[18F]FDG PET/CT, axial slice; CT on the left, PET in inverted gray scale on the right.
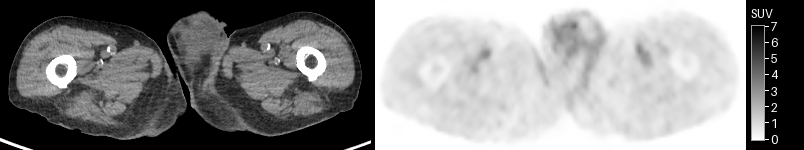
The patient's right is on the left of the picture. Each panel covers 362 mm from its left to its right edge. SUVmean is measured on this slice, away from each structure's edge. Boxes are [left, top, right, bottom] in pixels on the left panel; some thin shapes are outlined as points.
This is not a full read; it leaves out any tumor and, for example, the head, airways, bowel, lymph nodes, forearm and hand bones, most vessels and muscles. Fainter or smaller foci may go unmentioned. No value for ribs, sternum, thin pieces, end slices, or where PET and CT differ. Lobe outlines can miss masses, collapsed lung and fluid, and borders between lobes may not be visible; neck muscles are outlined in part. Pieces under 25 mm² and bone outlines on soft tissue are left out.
Upper thighs.
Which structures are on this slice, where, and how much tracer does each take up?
Anatomy and uptake:
Left gluteus maximus: [291, 93, 321, 113]; mean SUV 1.0
Right gluteus maximus: [65, 96, 110, 123]; mean SUV 1.2
Left femur: [296, 46, 326, 80]; mean SUV 0.5
Right femur: [46, 55, 76, 88]; mean SUV 0.6